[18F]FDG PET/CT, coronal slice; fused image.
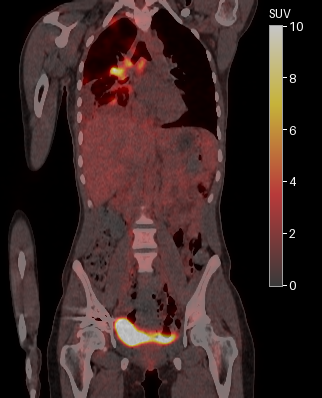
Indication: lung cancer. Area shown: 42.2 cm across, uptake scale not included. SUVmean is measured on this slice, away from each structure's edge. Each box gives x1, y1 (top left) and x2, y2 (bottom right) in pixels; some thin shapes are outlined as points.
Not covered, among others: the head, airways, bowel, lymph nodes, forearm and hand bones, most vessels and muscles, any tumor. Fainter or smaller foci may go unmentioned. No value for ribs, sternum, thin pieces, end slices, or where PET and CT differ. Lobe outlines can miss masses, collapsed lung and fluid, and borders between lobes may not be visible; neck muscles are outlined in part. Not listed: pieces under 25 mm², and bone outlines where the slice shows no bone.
The plane lies in the middle of the trunk.
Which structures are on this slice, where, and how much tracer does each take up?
[{"structure": "bladder", "location": "x1=116 y1=323 x2=140 y2=346", "uptake": "peak above the display maximum of SUV 10"}, {"structure": "liver", "location": "x1=82 y1=115 x2=177 y2=206", "uptake": "mean SUV 1.6"}, {"structure": "lower lobe of the left lung", "location": "x1=162 y1=96 x2=215 y2=134", "uptake": "mean SUV 0.4"}, {"structure": "lower lobe of the right lung", "location": "x1=117 y1=99 x2=125 y2=106 and x1=124 y1=90 x2=127 y2=97"}, {"structure": "middle lobe of the right lung", "location": "x1=90 y1=75 x2=126 y2=106"}, {"structure": "upper lobe of the left lung", "location": "x1=151 y1=9 x2=214 y2=108", "uptake": "mean SUV 0.3"}, {"structure": "upper lobe of the right lung", "location": "x1=83 y1=19 x2=135 y2=83", "uptake": "mean SUV 0.8 outside the focus"}, {"structure": "pancreas", "location": "x1=164 y1=154 x2=173 y2=177", "uptake": "mean SUV 1.2"}, {"structure": "spleen", "location": "x1=201 y1=131 x2=215 y2=160", "uptake": "mean SUV 1.8"}, {"structure": "stomach with its contents", "location": "x1=171 y1=128 x2=200 y2=175", "uptake": "mean SUV 0.9"}, {"structure": "heart muscle", "location": "outline 171,86 180,92 186,105 186,110 175,121 163,121 157,117 157,109 166,116 175,115 179,110 177,99 173,92 169,91"}, {"structure": "left atrium", "location": "x1=135 y1=73 x2=168 y2=108", "uptake": "mean SUV 0.9"}, {"structure": "right atrium", "location": "x1=134 y1=99 x2=143 y2=110"}, {"structure": "left ventricle", "location": "x1=159 y1=92 x2=178 y2=115", "uptake": "mean SUV 1.0"}, {"structure": "aorta", "location": "x1=143 y1=167 x2=156 y2=204 and x1=149 y1=39 x2=163 y2=52", "uptake": "mean SUV 1.3"}, {"structure": "left iliac vein", "location": "x1=152 y1=257 x2=165 y2=279 and x1=168 y1=285 x2=175 y2=299"}, {"structure": "right iliac vein", "location": "x1=118 y1=287 x2=125 y2=301 and x1=129 y1=255 x2=133 y2=269"}, {"structure": "IVC", "location": "x1=127 y1=154 x2=142 y2=192 and x1=133 y1=109 x2=145 y2=127", "uptake": "mean SUV 1.2"}, {"structure": "pulmonary artery", "location": "x1=123 y1=62 x2=143 y2=74 and x1=154 y1=54 x2=165 y2=65", "uptake": "mean SUV 0.9 away from the focus"}, {"structure": "left gluteus medius", "location": "x1=210 y1=268 x2=235 y2=329", "uptake": "mean SUV 0.5"}, {"structure": "right gluteus medius", "location": "x1=59 y1=274 x2=78 y2=344", "uptake": "mean SUV 0.5"}, {"structure": "left gluteus minimus", "location": "outline 207,285 211,287 212,309 224,329 223,333 218,331 207,314 204,301", "uptake": "mean SUV 0.6"}, {"structure": "right gluteus minimus", "location": "x1=77 y1=283 x2=86 y2=316 and x1=66 y1=323 x2=78 y2=343", "uptake": "mean SUV 0.6"}, {"structure": "left iliopsoas muscle", "location": "outline 161,225 163,225 165,232 172,240 180,259 184,270 184,281 188,282 203,270 192,296 184,303 175,296 165,274 159,267 159,261 157,260 159,258 157,233", "uptake": "mean SUV 0.7"}, {"structure": "right iliopsoas muscle", "location": "x1=93 y1=237 x2=131 y2=309", "uptake": "mean SUV 0.7"}, {"structure": "left iliac bone and acetabulum", "location": "outline 212,255 217,255 218,266 209,276 204,287 204,314 208,317 209,324 198,326 190,331 186,336 186,344 184,346 186,306 194,291 198,288", "uptake": "mean SUV 1.0"}, {"structure": "left ischiopubic ramus and ischium", "location": "x1=173 y1=357 x2=180 y2=369"}, {"structure": "right iliac bone and acetabulum", "location": "outline 74,259 78,261 85,272 94,296 111,319 114,346 106,335 101,335 95,329 82,329 80,326 80,317 84,317 86,314 87,297 84,285 72,267", "uptake": "mean SUV 0.9"}, {"structure": "right ischiopubic ramus", "location": "x1=121 y1=359 x2=127 y2=369"}, {"structure": "left clavicle", "location": "x1=181 y1=8 x2=188 y2=16"}, {"structure": "left femur", "location": "x1=190 y1=323 x2=237 y2=397", "uptake": "mean SUV 0.5"}, {"structure": "right femur", "location": "x1=60 y1=327 x2=104 y2=397", "uptake": "mean SUV 0.6"}, {"structure": "left humerus", "location": "x1=215 y1=0 x2=237 y2=25", "uptake": "mean SUV 0.7"}, {"structure": "right humerus", "location": "x1=34 y1=73 x2=47 y2=117", "uptake": "mean SUV 0.4"}, {"structure": "right scapula", "location": "outline 52,11 57,11 57,20 60,24 73,24 76,21 62,48 55,44 55,38 60,33 59,26 55,23 44,22 46,15", "uptake": "mean SUV 0.7"}, {"structure": "vertebrae (parts of six levels)", "location": "x1=119 y1=0 x2=134 y2=7 and x1=145 y1=0 x2=157 y2=5 and x1=142 y1=8 x2=146 y2=10 and x1=135 y1=9 x2=139 y2=12 and x1=134 y1=11 x2=150 y2=25 and x1=141 y1=26 x2=147 y2=29 and x1=137 y1=216 x2=151 y2=222 and x1=132 y1=229 x2=156 y2=247 and x1=135 y1=253 x2=156 y2=271", "uptake": "mean SUV 1.6"}, {"structure": "right ribs", "location": "outline 116,2 118,2 121,7 115,10 108,22 103,25 105,17 108,16 and x1=126 y1=11 x2=131 y2=18 and x1=86 y1=36 x2=92 y2=46 and x1=79 y1=62 x2=82 y2=70 and x1=77 y1=81 x2=80 y2=89 and x1=77 y1=98 x2=80 y2=106 and x1=77 y1=113 x2=80 y2=121 and x1=79 y1=131 x2=81 y2=144 and x1=79 y1=156 x2=81 y2=166 and x1=80 y1=175 x2=83 y2=183 and x1=88 y1=201 x2=90 y2=206"}, {"structure": "left ribs", "location": "outline 160,0 165,0 167,5 179,17 181,23 177,22 168,9 163,7 159,3 and x1=151 y1=8 x2=156 y2=14 and x1=191 y1=30 x2=198 y2=38 and x1=206 y1=51 x2=210 y2=61 and x1=212 y1=73 x2=215 y2=82 and x1=215 y1=94 x2=217 y2=100 and x1=216 y1=107 x2=219 y2=115 and x1=216 y1=128 x2=219 y2=138 and x1=218 y1=150 x2=221 y2=160 and x1=216 y1=171 x2=219 y2=179 and x1=208 y1=193 x2=212 y2=202"}]
On PET there is increased uptake at x1=114 y1=317 x2=176 y2=346, in or next to the bladder (peak above the display maximum of SUV 10).
Increased uptake in the chest, right of the midline, next to the upper lobe of the right lung and the middle lobe of the right lung covers x1=107 y1=56 x2=133 y2=93 (SUV up to 9.7 here). A focus of increased uptake lies at the edge of the pulmonary artery, at x1=138 y1=58 x2=144 y2=68; SUV up to 5.2 here. There is a focus of increased uptake at the edge of the middle lobe of the right lung (SUV up to 4.3 here), at x1=107 y1=96 x2=117 y2=104. Focal uptake in the chest, right of the midline, next to the upper lobe of the right lung and a right rib, at x1=110 y1=17 x2=116 y2=25: SUV up to 4.0 here. A focus of increased uptake lies in the right lung field, in or next to the upper lobe of the right lung, at x1=130 y1=45 x2=136 y2=53; SUV up to 3.2 here. Focal uptake in the upper lobe of the right lung, at x1=83 y1=79 x2=86 y2=82: SUV up to 2.9 here.